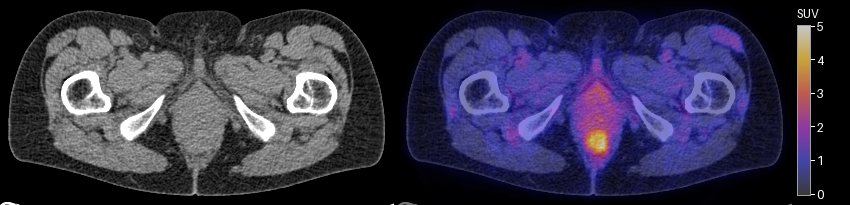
[18F]FDG PET/CT, axial slice; left: CT; right: fused PET/CT.
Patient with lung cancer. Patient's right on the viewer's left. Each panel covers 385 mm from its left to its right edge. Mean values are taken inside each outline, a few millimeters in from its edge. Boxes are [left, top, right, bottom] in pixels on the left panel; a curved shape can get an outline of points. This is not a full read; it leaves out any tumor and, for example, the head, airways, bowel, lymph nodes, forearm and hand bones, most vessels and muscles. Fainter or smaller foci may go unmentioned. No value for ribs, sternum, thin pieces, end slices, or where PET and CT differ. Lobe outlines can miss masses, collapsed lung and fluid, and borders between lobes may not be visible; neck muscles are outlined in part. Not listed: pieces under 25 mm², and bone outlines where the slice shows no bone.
Pelvis.
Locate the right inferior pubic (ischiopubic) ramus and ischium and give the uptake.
Outline 161,95 164,96 160,107 146,128 132,139 127,139 121,133 122,123 146,111; SUVmean 1.0.
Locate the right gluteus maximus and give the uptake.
At [53, 120, 164, 171]; SUVmean 0.7.
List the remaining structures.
Left gluteus maximus: [238, 123, 340, 174]; SUVmean 0.7
Left inferior pubic (ischiopubic) ramus and ischium: outline 234,95 254,114 272,123 273,134 269,139 264,141 248,127 234,104; SUVmean 0.8
Left femur: [287, 71, 337, 114]; SUVmean 0.7
Left iliopsoas: [284, 69, 294, 80]
Right femur: [61, 70, 109, 115]; SUVmean 0.7
Further areas of uptake in the abdomen or pelvis: [198, 135, 207, 149] and [192, 137, 196, 143]; highest among them: peak SUV 4.8 in this picture.